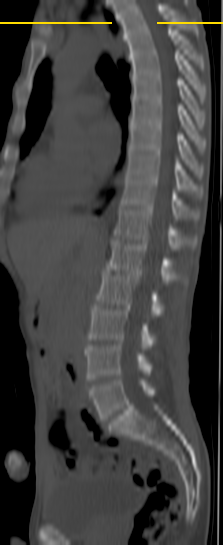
Sagittal CT along the spine; the yellow line, broken over the vertebra, marks the level of the next picture.
The slice is at T4.
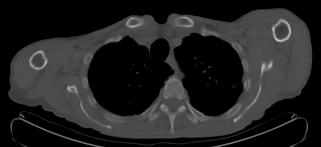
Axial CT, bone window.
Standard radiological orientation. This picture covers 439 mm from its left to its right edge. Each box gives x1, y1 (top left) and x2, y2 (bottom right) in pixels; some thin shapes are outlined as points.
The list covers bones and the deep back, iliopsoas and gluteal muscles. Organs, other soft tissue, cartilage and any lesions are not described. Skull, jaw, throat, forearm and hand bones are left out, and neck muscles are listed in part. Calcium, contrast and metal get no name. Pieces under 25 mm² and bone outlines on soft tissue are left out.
Anatomy:
- T4 vertebra: x1=163 y1=78 x2=184 y2=99 and x1=160 y1=108 x2=176 y2=132
- Part of T5: x1=149 y1=112 x2=158 y2=120 and x1=187 y1=115 x2=196 y2=122 and x1=178 y1=106 x2=185 y2=110 and x1=160 y1=104 x2=167 y2=109
- Left 1st rib: x1=201 y1=29 x2=217 y2=36
- Left 2nd rib: x1=232 y1=43 x2=241 y2=52
- Left 3rd rib: x1=242 y1=61 x2=247 y2=71
- Left 4th rib: x1=244 y1=80 x2=249 y2=90
- Left 5th rib: x1=186 y1=102 x2=212 y2=120 and x1=222 y1=104 x2=240 y2=118
- Right 1st rib: x1=106 y1=37 x2=120 y2=43
- Right 2nd rib: x1=85 y1=54 x2=91 y2=64
- Right 3rd rib: x1=83 y1=78 x2=87 y2=88
- Right 4th rib: x1=89 y1=97 x2=95 y2=106
- Right 5th rib: outline 159,95 162,96 162,99 144,117 119,122 106,117 106,113 130,118 137,116 154,104
- Left clavicle: x1=174 y1=17 x2=194 y2=27
- Right clavicle: x1=125 y1=17 x2=143 y2=27
- Left humerus: x1=272 y1=19 x2=291 y2=41
- Right humerus: x1=29 y1=50 x2=47 y2=69
- Left scapula: outline 270,60 272,62 271,66 262,75 260,91 257,98 243,114 234,121 234,118 256,97 260,85 262,63
- Right scapula: outline 69,85 74,85 76,87 81,104 87,114 101,124 109,125 109,128 93,121 85,114 77,95 67,89
- Left deep back muscles: x1=176 y1=115 x2=192 y2=128
- Right deep back muscles: x1=149 y1=115 x2=168 y2=129